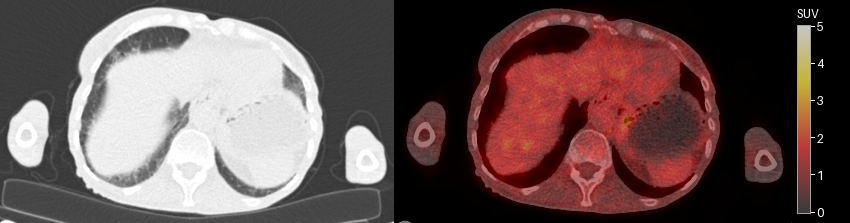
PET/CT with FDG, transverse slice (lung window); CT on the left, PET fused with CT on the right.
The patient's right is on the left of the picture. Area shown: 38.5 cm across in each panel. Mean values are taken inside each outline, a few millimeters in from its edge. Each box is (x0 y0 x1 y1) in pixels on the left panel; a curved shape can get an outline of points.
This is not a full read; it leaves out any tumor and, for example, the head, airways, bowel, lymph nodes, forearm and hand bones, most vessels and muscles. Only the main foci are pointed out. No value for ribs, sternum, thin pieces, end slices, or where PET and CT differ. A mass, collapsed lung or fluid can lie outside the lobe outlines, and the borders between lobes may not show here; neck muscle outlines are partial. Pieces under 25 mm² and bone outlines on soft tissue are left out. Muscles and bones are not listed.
Lower chest and upper abdomen.
Liver (88 52 204 173): SUVmean 1.7. Left lower lobe: outline 216,151 225,167 246,185 262,189 284,185 264,196 243,195 220,175. Right lower lobe, outline 176,103 180,108 188,103 188,119 171,140 155,173 127,187 106,181 103,177 135,171 157,150 168,133 168,115 and (79 72 105 153) and (85 155 91 168), SUVmean 0.7. The right middle lobe is at outline 156,26 182,28 188,36 178,47 131,51 112,62 95,78 103,59 117,43 142,29, SUVmean 0.5. Left upper lobe at (282 65 305 104). Spleen (249 151 293 187): SUVmean 1.5. Stomach, (217 89 304 164), SUVmean 0.6. The myocardium is at (249 54 278 81). Left ventricle: (263 60 270 67). Right ventricle, (222 49 259 73), SUVmean 1.4. Aorta, (191 106 218 130), SUVmean 1.5. Inferior vena cava (172 82 199 101): SUVmean 1.7.